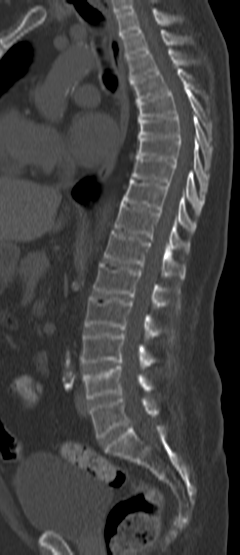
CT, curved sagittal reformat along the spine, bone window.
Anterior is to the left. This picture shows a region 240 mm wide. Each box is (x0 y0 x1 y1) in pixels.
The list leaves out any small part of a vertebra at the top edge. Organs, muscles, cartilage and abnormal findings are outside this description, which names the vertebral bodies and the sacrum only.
[{"structure": "T1", "location": "(112 0 131 10) (only partly shown)"}, {"structure": "T2", "location": "(118 12 139 33)"}, {"structure": "T3", "location": "(125 33 146 53)"}, {"structure": "T4", "location": "(128 54 155 77)"}, {"structure": "T5", "location": "(134 75 166 98)"}, {"structure": "T6", "location": "(140 96 175 116)"}, {"structure": "T7", "location": "(141 117 179 137)"}, {"structure": "T8", "location": "(140 138 179 158)"}, {"structure": "T9", "location": "(134 159 173 182)"}, {"structure": "T10", "location": "(126 183 166 207)"}, {"structure": "T11", "location": "(115 207 158 233)"}, {"structure": "T12", "location": "(105 234 147 263)"}, {"structure": "L1", "location": "(95 267 139 293)"}, {"structure": "L2", "location": "(86 299 130 326)"}, {"structure": "L3", "location": "(81 333 122 362)"}, {"structure": "L4", "location": "(86 368 120 395)"}, {"structure": "L5", "location": "(92 400 125 435)"}, {"structure": "sacrum and coccyx", "location": "(105 426 195 542)"}]